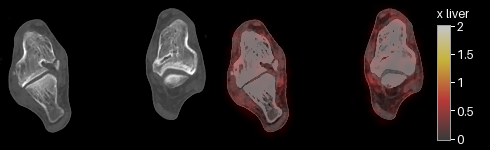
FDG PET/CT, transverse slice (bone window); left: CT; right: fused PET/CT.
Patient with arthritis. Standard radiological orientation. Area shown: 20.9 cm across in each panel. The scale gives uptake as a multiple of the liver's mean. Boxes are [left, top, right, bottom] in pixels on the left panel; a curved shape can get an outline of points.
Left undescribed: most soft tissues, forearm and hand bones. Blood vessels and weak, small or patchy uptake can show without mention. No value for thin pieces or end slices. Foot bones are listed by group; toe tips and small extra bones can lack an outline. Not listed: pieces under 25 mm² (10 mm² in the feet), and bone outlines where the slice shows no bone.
The slice passes through the ankles or feet.
The left tarsal bones are at [154, 18, 197, 87], about 0.1 x liver. The right tarsal bones are at [17, 30, 64, 123], about 0.1 x liver.